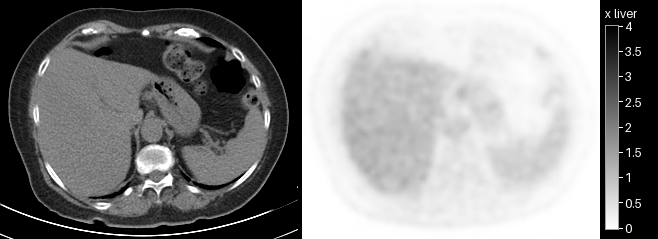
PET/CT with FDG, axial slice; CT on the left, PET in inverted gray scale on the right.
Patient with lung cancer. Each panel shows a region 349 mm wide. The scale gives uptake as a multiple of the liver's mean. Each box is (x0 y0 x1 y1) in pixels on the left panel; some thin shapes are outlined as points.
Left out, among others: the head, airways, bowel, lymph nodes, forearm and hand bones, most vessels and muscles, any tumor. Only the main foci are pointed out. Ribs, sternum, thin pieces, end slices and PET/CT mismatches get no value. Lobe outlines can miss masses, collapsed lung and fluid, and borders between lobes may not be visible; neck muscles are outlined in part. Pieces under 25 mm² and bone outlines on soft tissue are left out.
The slice passes through the abdomen.
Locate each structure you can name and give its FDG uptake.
Liver (39 48 156 195): here 1.0 times the whole liver's mean. Left lower lobe: (202 185 211 188). Left upper lobe at (202 37 219 45). The spleen is at (181 107 262 184), mean uptake 0.7 times the liver's. Stomach, (151 77 201 135), mean uptake 0.7 times the liver's. Aorta, (142 118 162 141), mean uptake 0.8 times the liver's. Inferior vena cava: (129 122 134 127). Left deep back muscles (162 188 204 209): mean uptake 0.3 times the liver's. The right deep back muscles are at (115 191 154 213), mean uptake 0.3 times the liver's. Vertebrae (parts of two levels) at (149 146 170 161) and (137 156 168 173) and (165 174 171 179) and (137 179 171 195). Right ribs at (38 58 48 75) and (33 106 38 123) and (46 164 64 188) and (124 188 131 194) and (96 203 109 208). The left ribs are at (233 48 244 61) and (253 76 259 87) and (265 110 269 127) and (231 164 256 188) and (188 186 199 191).